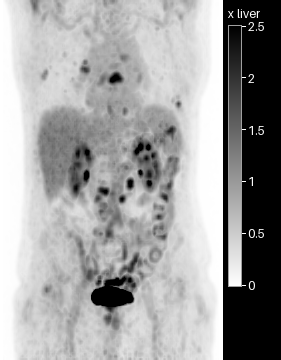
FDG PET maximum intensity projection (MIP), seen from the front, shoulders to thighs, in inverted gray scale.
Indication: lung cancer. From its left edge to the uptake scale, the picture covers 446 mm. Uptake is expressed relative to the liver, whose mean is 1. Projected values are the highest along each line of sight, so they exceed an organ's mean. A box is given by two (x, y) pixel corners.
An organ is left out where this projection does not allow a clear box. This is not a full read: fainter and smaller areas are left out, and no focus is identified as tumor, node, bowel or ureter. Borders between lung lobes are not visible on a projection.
Spleen (130, 103)-(183, 160): projected value about 0.9 x the liver's mean. The liver is at (36, 105)-(139, 203), projected value about 1.1 x the liver's mean. Left kidney (127, 134)-(163, 195): peak over 2.5 x liver, where the scale ends. The right kidney is at (63, 137)-(95, 198), peak over 2.5 x liver, where the scale ends. Urinary bladder (90, 282)-(134, 310): peak over 2.5 x liver, where the scale ends.
There is a focus of increased uptake in the chest, near the midline (peak over 2.5 x liver, where the scale ends), at (107, 72)-(124, 85). There is a focus of increased uptake over the inferior vena cava (peak over 2.5 x liver, where the scale ends), at (99, 187)-(108, 195). A focus of increased uptake lies in the chest, right of the midline, at (80, 67)-(90, 73); peak uptake 2.0 times the liver's mean.
Further increased uptake at (127, 179)-(133, 188) (peak over 2.5 x liver, where the scale ends) lies outside the named organs, though on this projection it may overlap them. There is also increased uptake at (104, 277)-(132, 285) on this projection (peak over 2.5 x liver, where the scale ends).